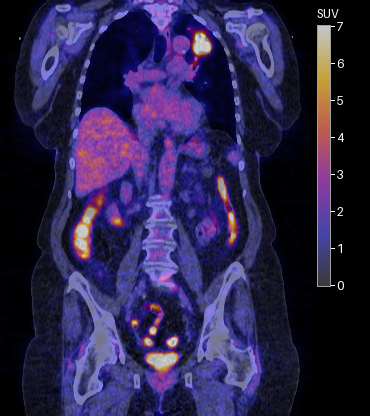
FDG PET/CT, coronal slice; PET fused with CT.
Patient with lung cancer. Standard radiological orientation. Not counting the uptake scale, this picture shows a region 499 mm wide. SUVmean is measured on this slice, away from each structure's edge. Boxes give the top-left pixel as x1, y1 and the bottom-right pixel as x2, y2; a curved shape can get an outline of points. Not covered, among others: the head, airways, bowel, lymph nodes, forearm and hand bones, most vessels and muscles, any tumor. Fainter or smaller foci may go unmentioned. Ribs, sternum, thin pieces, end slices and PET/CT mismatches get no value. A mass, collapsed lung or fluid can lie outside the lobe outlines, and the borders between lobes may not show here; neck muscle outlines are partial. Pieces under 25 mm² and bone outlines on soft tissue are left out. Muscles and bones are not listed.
The plane lies in the middle of the trunk.
Anatomy and uptake:
Left adrenal: x1=181 y1=163 x2=194 y2=175 and x1=188 y1=180 x2=192 y2=185
Bladder: x1=144 y1=350 x2=179 y2=366; peak above the display maximum of SUV 7
Right kidney: x1=106 y1=204 x2=120 y2=224
Liver: x1=74 y1=107 x2=138 y2=198; mean SUV 3.0
Lower lobe of the left lung: x1=206 y1=97 x2=235 y2=141; mean SUV 0.4, well below the liver
Lower lobe of the right lung: x1=80 y1=97 x2=130 y2=117; mean SUV 0.4, well below the liver
Middle lobe of the right lung: x1=82 y1=81 x2=130 y2=108; mean SUV 0.6, well below the liver
Upper lobe of the left lung: x1=185 y1=32 x2=232 y2=104 and x1=174 y1=15 x2=200 y2=36 and x1=186 y1=51 x2=192 y2=61; mean SUV 0.6, well below the liver
Upper lobe of the right lung: x1=83 y1=13 x2=156 y2=87; mean SUV 0.6, well below the liver
Pancreas: x1=200 y1=167 x2=213 y2=177
Spleen: x1=228 y1=152 x2=237 y2=164; mean SUV 2.2, below the liver
Stomach with its contents: x1=181 y1=142 x2=209 y2=158; mean SUV 2.1, below the liver
Heart muscle: outline 188,96 194,97 203,107 201,125 191,134 177,134 173,132 171,124 181,129 187,129 195,121 195,107 190,102 183,100 183,97; mean SUV 1.5, below the liver
Left atrium: x1=141 y1=84 x2=181 y2=123; mean SUV 2.5, below the liver
Right atrium: x1=132 y1=103 x2=161 y2=132; mean SUV 2.2, below the liver
Left ventricle: x1=173 y1=101 x2=195 y2=128; mean SUV 2.4, below the liver
Aorta: x1=158 y1=148 x2=176 y2=194 and x1=172 y1=36 x2=189 y2=51; mean SUV 2.4, below the liver
Right iliac artery: x1=126 y1=289 x2=135 y2=308
Left iliac vein: outline 176,287 181,289 187,296 187,299 189,300 189,303 191,305 191,312 183,303
Right iliac vein: x1=136 y1=275 x2=145 y2=293 and x1=124 y1=311 x2=130 y2=321
IVC: x1=131 y1=127 x2=154 y2=188; mean SUV 2.0, below the liver
Pulmonary artery: x1=131 y1=69 x2=165 y2=81 and x1=167 y1=62 x2=185 y2=74; mean SUV 2.3, below the liver
Increased uptake in or close to the right kidney lies at x1=113 y1=219 x2=120 y2=224; SUV up to 6.1 here.
A focus of increased uptake lies in the left lung field, in or next to the upper lobe of the left lung, at x1=192 y1=32 x2=210 y2=55; peak above the display maximum of SUV 7.
There is also increased uptake at x1=228 y1=212 x2=235 y2=243 and x1=218 y1=176 x2=225 y2=200 (highest among them: peak above the display maximum of SUV 7), outside the named organs. Uptake is also increased at x1=74 y1=206 x2=96 y2=258, x1=167 y1=337 x2=177 y2=346, x1=143 y1=337 x2=151 y2=346 and x1=149 y1=326 x2=156 y2=334 (highest among them: peak above the display maximum of SUV 7).